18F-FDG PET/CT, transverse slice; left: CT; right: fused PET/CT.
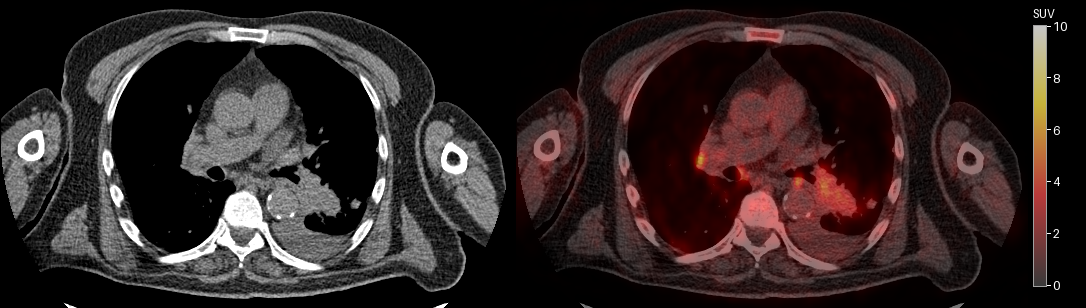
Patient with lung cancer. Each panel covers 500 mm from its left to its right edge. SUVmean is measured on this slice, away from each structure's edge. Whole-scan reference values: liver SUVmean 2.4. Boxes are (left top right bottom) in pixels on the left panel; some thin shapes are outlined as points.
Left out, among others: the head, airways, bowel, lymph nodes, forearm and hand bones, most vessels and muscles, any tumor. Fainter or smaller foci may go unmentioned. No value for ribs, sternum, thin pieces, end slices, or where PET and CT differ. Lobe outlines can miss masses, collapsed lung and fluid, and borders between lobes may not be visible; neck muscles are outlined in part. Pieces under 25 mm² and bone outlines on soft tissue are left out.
Chest.
Structures:
- Left lower lobe: (304 179 373 235); SUVmean about 1.2, below the liver
- Right lower lobe: (131 176 234 252); SUVmean about 1.1, below the liver
- Left upper lobe: (257 45 377 184); SUVmean about 0.5, well below the liver
- Right upper lobe: (112 42 248 199); SUVmean about 0.5, well below the liver
- Aorta: (214 93 253 127) and (266 187 297 219); SUVmean about 1.6, below the liver
- Pulmonary artery: outline 261,87 282,88 287,96 287,109 276,126 242,158 198,167 194,161 198,150 254,129 252,96; SUVmean about 1.7, below the liver
- Left deep back muscles: (248 253 283 276); SUVmean about 0.7
- Right deep back muscles: (198 250 234 272); SUVmean about 0.7
- Left humerus: (441 142 466 173); SUVmean about 0.8
- Right humerus: (18 130 44 160); SUVmean about 1.3
- Sternum: (228 28 268 42)
- Vertebrae (parts of two levels): (224 193 262 227) and (220 230 234 243) and (249 234 262 244) and (218 240 263 259)
- Right ribs: (108 70 133 121) and (103 150 113 175) and (111 186 122 207) and (122 219 142 246) and outline 220,219 224,225 212,242 215,245 212,250 177,261 162,260 163,257 191,250 206,241 217,229
- Left ribs: (361 77 378 109) and (378 136 387 159) and (372 179 384 202) and (346 220 371 251) and outline 265,223 272,239 282,250 318,267 313,269 297,266 277,256 261,229
A focus of increased uptake lies in the chest, right of the midline, next to the right upper lobe, at (178 151 189 168); peak SUV 6.3 in this picture. A focus of increased uptake lies in the chest, left of the midline, next to the aorta, at (278 175 286 186); peak SUV 5.2 in this picture. A focus of increased uptake lies in the chest, left of the midline, next to the left lower lobe and the left upper lobe, at (301 166 340 210); peak SUV 4.9 in this picture. A focus of increased uptake lies in the chest, near the midline, next to the right lower lobe and the pulmonary artery, at (221 168 232 182); peak SUV 4.2 in this picture.